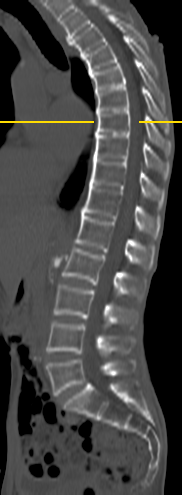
The yellow line on this side view shows where the following axial slice lies.
The slice is at T9.
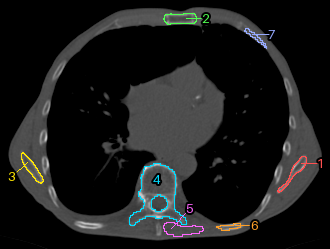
Axial CT, bone window.
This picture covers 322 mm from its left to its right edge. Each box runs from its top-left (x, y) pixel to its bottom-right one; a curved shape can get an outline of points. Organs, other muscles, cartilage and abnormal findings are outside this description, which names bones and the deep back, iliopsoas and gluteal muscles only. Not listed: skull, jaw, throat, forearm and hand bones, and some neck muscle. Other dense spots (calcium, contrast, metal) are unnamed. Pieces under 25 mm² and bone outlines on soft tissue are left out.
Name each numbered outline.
1: left scapula
2: sternum
3: right scapula
4: T9 vertebra
5: left deep back muscles
6: left 9th rib
7: left 3rd rib
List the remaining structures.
Part of T8: (156, 222) to (160, 234)
Left 4th rib: (284, 78) to (291, 94)
Left 5th rib: (289, 115) to (294, 128)
Left 6th rib: (283, 142) to (289, 154)
Left 7th rib: (275, 166) to (282, 184)
Left 8th rib: (255, 194) to (269, 216)
Right 3rd rib: (100, 20) to (120, 31)
Right 4th rib: (52, 62) to (65, 81)
Right 5th rib: (43, 102) to (49, 114)
Right 6th rib: (39, 129) to (46, 144)
Right 7th rib: (43, 157) to (48, 173)
Right 8th rib: (49, 186) to (58, 207)
Right 9th rib: (75, 222) to (103, 228)
Right deep back muscles: (121, 220) to (154, 236)